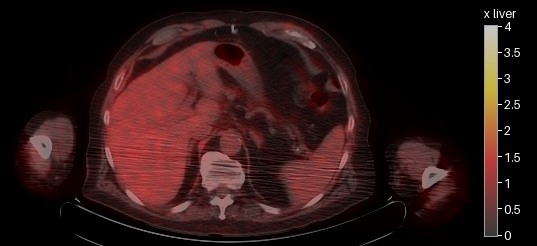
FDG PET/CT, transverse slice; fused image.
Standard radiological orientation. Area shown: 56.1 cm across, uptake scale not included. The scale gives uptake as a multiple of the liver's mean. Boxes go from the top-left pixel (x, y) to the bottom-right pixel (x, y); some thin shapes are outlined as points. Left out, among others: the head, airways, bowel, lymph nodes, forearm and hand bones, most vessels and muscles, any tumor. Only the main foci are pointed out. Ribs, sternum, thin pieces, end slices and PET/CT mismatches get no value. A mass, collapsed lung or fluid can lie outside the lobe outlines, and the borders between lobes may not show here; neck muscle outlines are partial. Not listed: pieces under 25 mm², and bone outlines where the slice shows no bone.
Abdomen.
The left adrenal gland is at (249, 129) to (262, 147). Right adrenal gland at (187, 141) to (195, 162). The liver is at (109, 41) to (221, 204), mean uptake on this slice 1.1 times the whole liver's mean. Pancreas: (226, 90) to (234, 98). Spleen (281, 125) to (344, 204): mean uptake 0.8 times the liver's. The stomach is at (210, 42) to (262, 100), mean uptake 0.6 times the liver's. Aorta (219, 132) to (241, 151): mean uptake 0.8 times the liver's. Inferior vena cava (190, 122) to (211, 139): mean uptake 0.8 times the liver's. Portal and splenic vein at (177, 96) to (199, 117) and (299, 142) to (311, 155) and (289, 132) to (293, 137). Left deep back muscles, (227, 203) to (267, 221), mean uptake 0.3 times the liver's. Right deep back muscles, (179, 205) to (216, 219), mean uptake 0.4 times the liver's. Left humerus (422, 166) to (445, 187): mean uptake 0.2 times the liver's. The right humerus is at (31, 135) to (51, 158), mean uptake 0.3 times the liver's. Vertebrae (parts of two levels): (215, 153) to (238, 164) and (201, 156) to (243, 190) and (211, 197) to (231, 218). Right ribs: (114, 74) to (122, 89) and (104, 111) to (108, 124) and (105, 148) to (112, 167) and (126, 190) to (142, 205) and (171, 202) to (189, 211). Left ribs: (339, 77) to (346, 93) and (348, 116) to (353, 131) and (339, 153) to (347, 168) and (304, 195) to (321, 207) and (260, 205) to (279, 213).